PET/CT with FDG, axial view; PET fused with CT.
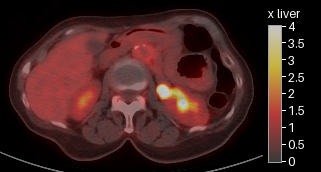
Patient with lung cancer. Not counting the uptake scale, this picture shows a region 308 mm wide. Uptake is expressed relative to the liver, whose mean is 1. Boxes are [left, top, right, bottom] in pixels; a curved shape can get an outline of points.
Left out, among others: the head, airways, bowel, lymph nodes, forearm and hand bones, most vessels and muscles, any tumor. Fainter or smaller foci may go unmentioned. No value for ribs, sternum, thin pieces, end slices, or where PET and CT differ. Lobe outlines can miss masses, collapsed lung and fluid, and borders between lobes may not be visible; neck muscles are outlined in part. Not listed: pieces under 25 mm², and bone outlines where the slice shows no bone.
Abdominal level.
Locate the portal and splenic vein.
At [164, 54, 174, 73].
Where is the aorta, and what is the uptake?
At [132, 45, 152, 62]; mean uptake 1.1 times the liver's.
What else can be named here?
Right deep back muscles: [84, 110, 121, 141]; mean uptake 0.4 times the liver's
Left ribs: [224, 56, 233, 65] and [236, 76, 241, 86] and [226, 107, 233, 118] and [190, 126, 205, 131]
Left kidney: [162, 92, 208, 123]; mean uptake 1.4 times the liver's
Right kidney: [93, 85, 98, 91]
Right ribs: [23, 66, 27, 72] and [22, 94, 27, 106] and [52, 121, 65, 127]
Stomach: [175, 54, 213, 89]; mean uptake 0.6 times the liver's
Left psoas: [149, 82, 154, 94]
Gallbladder: [85, 39, 102, 55]
Liver: [26, 32, 107, 119]; here 1.0 times the whole liver's mean
Left deep back muscles: [135, 109, 175, 145]; mean uptake 0.4 times the liver's
Right psoas: [102, 80, 107, 96]
Vertebrae (parts of two levels): [109, 59, 145, 89] and [111, 96, 117, 110] and [137, 96, 144, 108] and [116, 101, 139, 132]
Inferior vena cava: [103, 50, 119, 62]
On PET there is increased uptake at [156, 84, 196, 112], in or next to the left kidney (peak above 4 times the liver's mean, the top of the scale).
There is also increased uptake at [80, 98, 85, 104] (peak uptake 2.2 times the liver's mean).